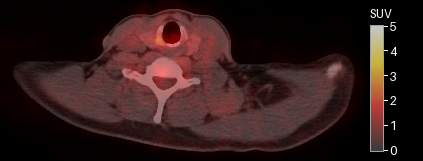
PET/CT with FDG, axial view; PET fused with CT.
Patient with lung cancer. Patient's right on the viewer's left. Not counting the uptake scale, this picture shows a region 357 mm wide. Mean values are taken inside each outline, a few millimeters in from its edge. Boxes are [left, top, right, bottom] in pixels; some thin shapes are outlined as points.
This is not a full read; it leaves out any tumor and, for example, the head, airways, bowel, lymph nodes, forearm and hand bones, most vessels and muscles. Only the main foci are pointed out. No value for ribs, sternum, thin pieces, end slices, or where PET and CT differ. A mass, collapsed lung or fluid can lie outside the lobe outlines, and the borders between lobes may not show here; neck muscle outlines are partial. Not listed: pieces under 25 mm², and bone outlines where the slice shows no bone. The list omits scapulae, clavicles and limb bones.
The slice passes through the lower neck.
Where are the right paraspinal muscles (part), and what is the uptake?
At [121, 88, 154, 116]; mean SUV 0.5.
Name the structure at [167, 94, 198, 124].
Left paraspinal muscles (part), mean SUV 0.5.
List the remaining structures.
Cervical vertebra: outline 157,60 166,60 170,67 178,67 183,79 198,79 199,82 177,87 171,92 164,99 158,121 154,121 159,107 156,94 147,84 125,76 122,70 135,71 143,76 148,65